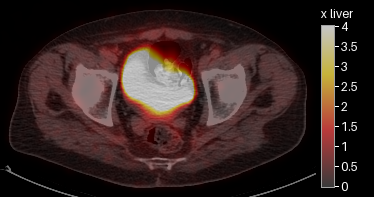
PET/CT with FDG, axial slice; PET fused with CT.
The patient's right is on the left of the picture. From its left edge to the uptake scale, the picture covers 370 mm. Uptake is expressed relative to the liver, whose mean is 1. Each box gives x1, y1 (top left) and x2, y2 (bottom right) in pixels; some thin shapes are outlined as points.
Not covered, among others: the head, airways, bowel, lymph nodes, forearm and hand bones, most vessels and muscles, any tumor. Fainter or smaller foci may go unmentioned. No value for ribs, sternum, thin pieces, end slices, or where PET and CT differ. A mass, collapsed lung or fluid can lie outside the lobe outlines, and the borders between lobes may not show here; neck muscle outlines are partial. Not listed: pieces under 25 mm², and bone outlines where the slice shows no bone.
The slice passes through the pelvis.
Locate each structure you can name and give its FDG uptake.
Structures:
- Urinary bladder: x1=122 y1=63 x2=149 y2=106 and x1=171 y1=90 x2=191 y2=107; peak above 4 times the liver's mean, the top of the scale
- Left external iliac or femoral artery: x1=210 y1=50 x2=219 y2=58
- Right external iliac or femoral artery: x1=100 y1=50 x2=107 y2=56
- Left external iliac or femoral vein: x1=199 y1=56 x2=210 y2=69
- Right external iliac or femoral vein: x1=106 y1=53 x2=117 y2=63
- Left gluteus maximus: outline 259,117 272,118 264,128 260,144 207,168 197,169 188,165 200,152 244,123; mean uptake 0.3 times the liver's
- Right gluteus maximus: x1=39 y1=117 x2=135 y2=168; mean uptake 0.3 times the liver's
- Left gluteus medius: x1=254 y1=66 x2=292 y2=115; mean uptake 0.3 times the liver's
- Right gluteus medius: x1=29 y1=66 x2=54 y2=114; mean uptake 0.4 times the liver's
- Left gluteus minimus: outline 264,60 270,66 268,83 250,107 240,111 256,80 259,64; mean uptake 0.3 times the liver's
- Right gluteus minimus: outline 55,65 59,66 62,81 80,109 79,113 67,106 54,90 52,73; mean uptake 0.4 times the liver's
- Left iliopsoas: x1=212 y1=46 x2=256 y2=68; mean uptake 0.3 times the liver's
- Right iliopsoas: x1=67 y1=46 x2=108 y2=69; mean uptake 0.4 times the liver's
- Left ilium and acetabulum: x1=202 y1=65 x2=245 y2=124; mean uptake 0.2 times the liver's
- Right ilium and acetabulum: x1=72 y1=64 x2=117 y2=125; mean uptake 0.3 times the liver's
- Sacrum: x1=137 y1=158 x2=185 y2=169
- Right femur: x1=81 y1=90 x2=85 y2=95
On PET there is increased uptake at x1=121 y1=47 x2=195 y2=115, in or next to the urinary bladder (peak above 4 times the liver's mean, the top of the scale).